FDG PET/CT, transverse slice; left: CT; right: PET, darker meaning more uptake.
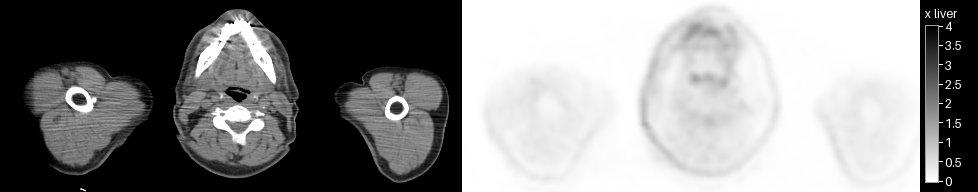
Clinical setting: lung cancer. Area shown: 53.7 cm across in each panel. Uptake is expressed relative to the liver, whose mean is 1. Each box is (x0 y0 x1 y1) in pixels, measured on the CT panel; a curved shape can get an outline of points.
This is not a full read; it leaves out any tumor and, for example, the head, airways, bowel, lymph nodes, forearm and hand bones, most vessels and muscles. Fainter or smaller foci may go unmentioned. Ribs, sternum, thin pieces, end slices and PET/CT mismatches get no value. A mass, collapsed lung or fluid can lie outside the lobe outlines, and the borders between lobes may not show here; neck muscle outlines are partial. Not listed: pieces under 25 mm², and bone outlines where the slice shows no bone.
Level of the middle cervical spine.
Left humerus, (386 96 407 120), mean uptake 0.3 times the liver's. Right humerus (66 87 92 112): mean uptake 0.3 times the liver's. The cervical vertebrae (parts of two levels) are at outline 233,106 241,106 249,111 249,117 245,120 223,120 234,133 242,134 249,127 262,123 260,129 250,129 244,135 244,144 233,145 233,136 227,130 214,125 213,112 216,109 225,111 and (256 111 262 115) and (250 120 261 126), mean uptake 0.7 times the liver's.
There is a focus of increased uptake at the level of the middle of the neck, over 4 cm in front of the spine, near the midline (peak uptake 1.6 times the liver's mean), at (225 24 238 37). Focal uptake at the level of the middle of the neck, over 4 cm in front of the spine, at (241 29 254 34): peak uptake 1.6 times the liver's mean.